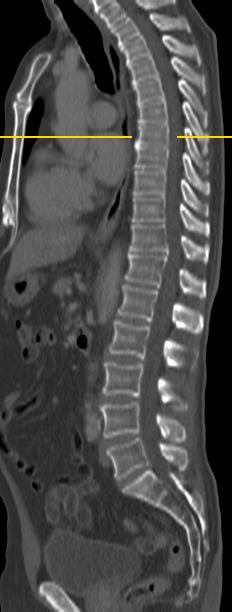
The yellow line on this side view shows where the following axial slice lies.
The line runs through the body of T7.
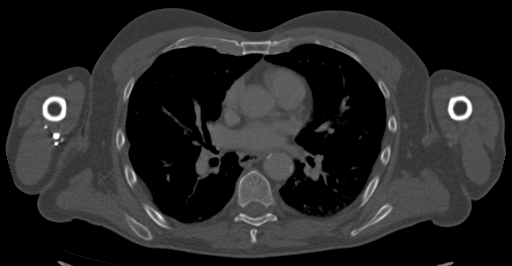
Transverse CT slice, bone window.
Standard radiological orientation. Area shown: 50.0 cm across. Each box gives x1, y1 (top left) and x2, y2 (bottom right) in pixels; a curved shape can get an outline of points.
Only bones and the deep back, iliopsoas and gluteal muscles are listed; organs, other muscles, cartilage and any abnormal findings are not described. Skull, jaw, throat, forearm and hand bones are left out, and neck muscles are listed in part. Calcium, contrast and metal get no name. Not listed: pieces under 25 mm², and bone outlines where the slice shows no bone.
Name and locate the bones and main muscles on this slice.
Structures:
Part of T6: x1=251 y1=228 x2=256 y2=241
T7: x1=238 y1=171 x2=273 y2=207 and x1=234 y1=213 x2=276 y2=225
Left rib 3: x1=328 y1=40 x2=360 y2=62
Left rib 4: x1=378 y1=80 x2=388 y2=98
Left rib 5: x1=388 y1=117 x2=396 y2=132
Left rib 6: x1=380 y1=146 x2=390 y2=165
Left rib 7: x1=358 y1=177 x2=377 y2=207
Right rib 3: x1=163 y1=43 x2=175 y2=52
Right rib 4: x1=123 y1=79 x2=133 y2=101
Right rib 5: x1=117 y1=129 x2=123 y2=150
Right rib 6: x1=124 y1=166 x2=136 y2=189
Right rib 7: x1=144 y1=205 x2=171 y2=229
Sternum: x1=239 y1=41 x2=271 y2=54
Left humerus: x1=447 y1=95 x2=472 y2=121
Right humerus: x1=42 y1=95 x2=66 y2=122
Left scapula: outline 385,204 389,204 392,207 382,219 362,229 355,235 351,234 353,230 367,223
Right scapula: x1=126 y1=216 x2=151 y2=239
Left paraspinal muscles: x1=260 y1=225 x2=303 y2=242
Right paraspinal muscles: x1=214 y1=223 x2=248 y2=244